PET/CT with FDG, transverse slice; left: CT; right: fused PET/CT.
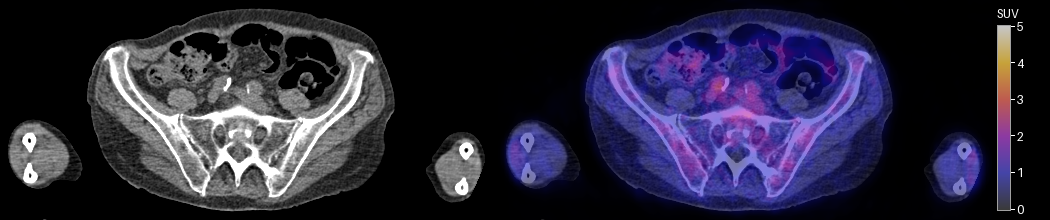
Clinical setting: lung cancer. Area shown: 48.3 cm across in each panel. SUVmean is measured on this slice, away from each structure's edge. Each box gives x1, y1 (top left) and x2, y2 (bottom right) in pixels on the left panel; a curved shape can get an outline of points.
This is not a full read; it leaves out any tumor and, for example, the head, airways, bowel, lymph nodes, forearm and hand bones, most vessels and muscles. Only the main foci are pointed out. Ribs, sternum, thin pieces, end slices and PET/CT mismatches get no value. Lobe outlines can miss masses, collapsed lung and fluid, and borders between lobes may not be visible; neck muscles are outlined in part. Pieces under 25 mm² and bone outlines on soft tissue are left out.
Pelvic level.
[{"structure": "left common iliac artery", "location": "x1=247 y1=81 x2=264 y2=94"}, {"structure": "right iliac artery", "location": "x1=213 y1=76 x2=230 y2=89"}, {"structure": "left iliac vein", "location": "x1=235 y1=88 x2=270 y2=112", "uptake": "SUVmean about 1.8"}, {"structure": "right iliac vein", "location": "x1=207 y1=88 x2=218 y2=103"}, {"structure": "left deep back muscles", "location": "x1=242 y1=172 x2=264 y2=198", "uptake": "SUVmean about 0.9"}, {"structure": "right deep back muscles", "location": "x1=210 y1=169 x2=232 y2=195", "uptake": "SUVmean about 1.0"}, {"structure": "left gluteus maximus", "location": "outline 344,145 351,145 351,151 338,168 322,175 303,191 290,192 305,169", "uptake": "SUVmean about 0.7"}, {"structure": "right gluteus maximus", "location": "x1=139 y1=147 x2=184 y2=188", "uptake": "SUVmean about 0.8"}, {"structure": "left gluteus medius", "location": "outline 372,82 378,85 383,98 378,114 351,137 308,160 319,139 362,106", "uptake": "SUVmean about 0.9"}, {"structure": "right gluteus medius", "location": "outline 104,88 158,133 170,157 151,149 105,109 99,98", "uptake": "SUVmean about 0.8"}, {"structure": "left iliopsoas", "location": "x1=279 y1=90 x2=340 y2=117", "uptake": "SUVmean about 0.7"}, {"structure": "right iliopsoas", "location": "x1=138 y1=87 x2=195 y2=114", "uptake": "SUVmean about 0.9"}, {"structure": "left ilium", "location": "outline 355,50 363,50 372,56 372,61 364,67 357,98 318,136 286,189 280,195 270,197 268,175 271,170 281,168 301,121 318,118 341,97 352,72 348,56", "uptake": "SUVmean about 1.4"}, {"structure": "right ilium", "location": "outline 118,45 123,45 129,52 127,74 141,97 162,115 178,115 177,124 187,143 209,173 204,194 191,188 161,133 125,100 114,84 110,62 105,55", "uptake": "SUVmean about 1.4"}, {"structure": "sacrum", "location": "x1=179 y1=105 x2=297 y2=183", "uptake": "SUVmean about 1.3"}]